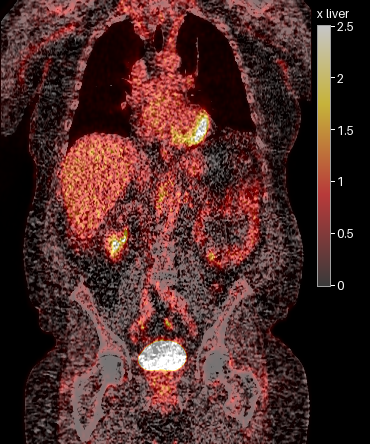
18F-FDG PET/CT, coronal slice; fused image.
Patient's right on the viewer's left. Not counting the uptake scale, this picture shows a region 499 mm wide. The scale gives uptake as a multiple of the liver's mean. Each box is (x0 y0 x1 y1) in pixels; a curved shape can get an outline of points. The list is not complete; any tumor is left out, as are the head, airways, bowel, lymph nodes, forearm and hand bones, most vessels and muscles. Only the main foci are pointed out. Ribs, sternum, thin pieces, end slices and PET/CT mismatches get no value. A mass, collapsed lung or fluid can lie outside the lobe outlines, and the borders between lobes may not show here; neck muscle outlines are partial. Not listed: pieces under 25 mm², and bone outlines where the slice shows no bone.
The plane lies in the middle of the trunk.
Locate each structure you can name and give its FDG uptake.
Structures:
Left adrenal: (184 195 192 209)
Bladder: (151 356 179 377); peak above the display maximum of 2.5 x liver
Right kidney: (104 232 123 254); about 1.8 x liver
Liver: (63 135 137 239); here 1.0 times the whole liver's mean
Lower lobe of the left lung: (208 98 252 140); about 0.1 x liver
Lower lobe of the right lung: (67 117 129 151); about 0.2 x liver
Middle lobe of the right lung: (74 98 130 124); about 0.2 x liver
Upper lobe of the left lung: (175 16 244 131); about 0.2 x liver
Upper lobe of the right lung: (79 23 141 100); about 0.2 x liver
Pancreas: (189 185 207 204); about 0.3 x liver
Stomach with its contents: (180 152 219 178); about 0.5 x liver
Heart muscle: outline 186,106 203,107 213,120 212,129 206,138 192,146 180,146 172,140 172,133 181,139 190,139 197,136 204,128 203,117 194,110 185,109; about 1.4 x liver
Left atrium: (143 94 184 131); about 1.0 x liver
Right atrium: (137 123 159 140); about 0.7 x liver
Left ventricle: (174 110 204 138); about 1.2 x liver
Aorta: (161 171 179 225) and (158 56 179 71); about 0.9 x liver
Left iliac artery: (172 290 185 307)
Right iliac artery: (129 312 149 332) and (146 302 150 310)
Left iliac vein: outline 165,293 173,296 192,317 196,325 194,336 190,335 184,315 167,307 164,302; about 0.7 x liver
Right iliac vein: (140 281 150 313) and (130 328 138 343); about 0.8 x liver
IVC: (133 151 151 200) and (140 139 151 147) and (141 221 145 228); about 0.7 x liver
Pulmonary artery: (140 73 183 96); about 0.9 x liver
Left gluteus medius: (236 299 257 362); about 0.2 x liver
Right gluteus medius: (65 309 82 374); about 0.2 x liver
Left gluteus minimus: (225 315 244 365); about 0.3 x liver
Right gluteus minimus: (82 312 95 365); about 0.2 x liver
Left iliopsoas muscle: (181 254 228 329); about 0.1 x liver
Right iliopsoas muscle: (94 259 142 336); about 0.1 x liver
Left iliac bone and acetabulum: outline 241,277 251,287 252,295 241,299 234,306 227,319 223,334 223,343 228,352 227,358 213,357 208,359 205,364 200,366 199,371 202,375 206,375 209,381 197,379 194,376 196,358 205,331 228,307 230,287 237,278; about 0.3 x liver
Left ischiopubic ramus: (176 394 187 408); about 0.2 x liver
Right iliac bone and acetabulum: outline 80,281 90,292 96,314 124,344 131,365 130,379 127,377 127,372 123,370 117,361 97,357 100,341 95,325 88,312 83,310 76,301 69,299 68,296; about 0.3 x liver
Right ischiopubic ramus: (141 396 150 409); about 0.3 x liver
Left femur: (203 355 260 427); about 0.2 x liver
Right femur: (71 356 123 442); about 0.2 x liver
Left humerus: (253 0 273 9); about 0.3 x liver
Right humerus: (43 0 68 12); about 0.4 x liver
Left scapula: (227 0 263 17); about 0.4 x liver
Right scapula: (60 0 92 15); about 0.5 x liver
Vertebrae (parts of four levels): (150 0 167 5) and (156 240 170 245) and (152 254 174 273) and (152 278 173 289); about 0.4 x liver
Right ribs: (113 16 123 22) and (94 29 101 36) and (85 47 90 55) and (80 63 85 69) and (75 82 81 88) and (71 100 77 109) and (65 120 70 129) and (62 144 67 153) and (57 170 61 176) and (57 193 59 198)
Left ribs: (191 9 203 17) and (217 25 224 31) and (229 41 235 47) and (235 56 240 63) and (241 73 246 81) and (247 94 252 102) and (250 113 256 122) and (257 136 262 147) and (262 164 265 172) and (263 192 267 201)
Increased uptake in or close to the bladder lies at (138 340 185 370); peak above the display maximum of 2.5 x liver. On PET there is increased uptake at (112 240 118 251) and (121 236 125 241), in or next to the right kidney (brightest of these: peak above the display maximum of 2.5 x liver). The bladder's uptake reaches beyond its CT outline.